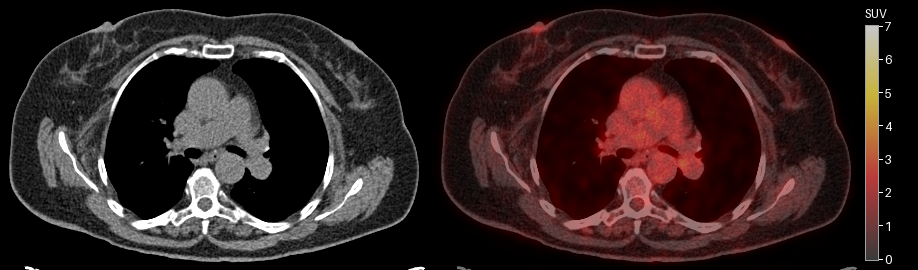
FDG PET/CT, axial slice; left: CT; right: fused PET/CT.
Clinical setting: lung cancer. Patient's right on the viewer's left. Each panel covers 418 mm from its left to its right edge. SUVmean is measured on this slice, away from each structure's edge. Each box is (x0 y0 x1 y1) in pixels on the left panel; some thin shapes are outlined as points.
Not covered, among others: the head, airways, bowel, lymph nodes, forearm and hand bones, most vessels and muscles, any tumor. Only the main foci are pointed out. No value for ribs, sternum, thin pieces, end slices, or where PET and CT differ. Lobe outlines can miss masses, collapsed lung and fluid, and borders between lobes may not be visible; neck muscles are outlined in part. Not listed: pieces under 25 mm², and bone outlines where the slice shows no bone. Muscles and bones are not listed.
Chest.
Left lower lobe (230 171 313 221): SUVmean 0.8. The right lower lobe is at outline 189,162 192,167 179,200 168,209 154,217 144,218 121,203 121,199 139,198 165,190 177,180, SUVmean 0.8. Left upper lobe (233 59 326 190): SUVmean 0.6. Right upper lobe, (106 56 217 198), SUVmean 0.7. Aorta (187 77 226 116) and (215 153 243 183): SUVmean 2.3. Pulmonary artery outline 235,96 242,97 248,104 252,136 268,165 261,175 249,166 246,153 232,135 206,146 181,146 178,143 220,116: SUVmean 2.3.